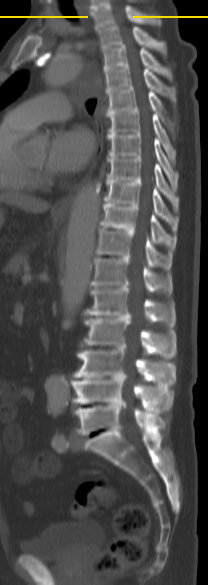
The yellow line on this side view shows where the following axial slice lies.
The slice is at T1.
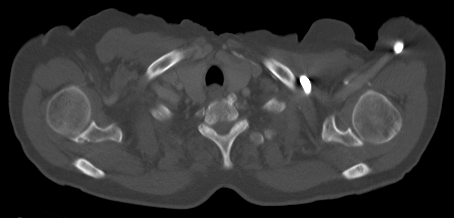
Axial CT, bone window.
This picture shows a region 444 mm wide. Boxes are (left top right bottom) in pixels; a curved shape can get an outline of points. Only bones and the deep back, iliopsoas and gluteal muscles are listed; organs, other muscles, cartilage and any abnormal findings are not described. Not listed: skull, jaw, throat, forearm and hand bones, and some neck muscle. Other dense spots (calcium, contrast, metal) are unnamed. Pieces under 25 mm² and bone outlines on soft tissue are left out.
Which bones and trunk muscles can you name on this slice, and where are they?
[{"structure": "T1", "location": "outline 227,98 233,99 237,117 217,120 208,126 223,136 238,121 248,124 231,142 228,152 230,168 224,166 220,147 198,131 198,125 204,123 207,107"}, {"structure": "part of T2", "location": "(251 133 262 143)"}, {"structure": "left rib 1", "location": "(264 99 285 111)"}, {"structure": "left rib 2", "location": "(264 130 271 137)"}, {"structure": "right rib 1", "location": "(151 105 171 118)"}, {"structure": "left clavicle", "location": "(262 57 294 85)"}, {"structure": "right clavicle", "location": "(146 46 200 79)"}, {"structure": "left humerus", "location": "(352 90 401 144)"}, {"structure": "right humerus", "location": "(47 86 91 137)"}, {"structure": "left scapula", "location": "(321 116 367 146) and (342 162 369 179)"}, {"structure": "right scapula", "location": "(69 118 121 142) and (74 158 105 178)"}, {"structure": "left paraspinal muscles", "location": "(234 139 257 164)"}, {"structure": "right paraspinal muscles", "location": "(187 139 219 166)"}]